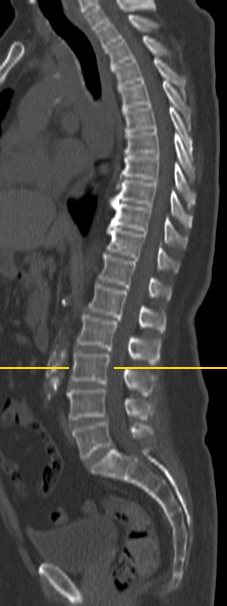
Sagittal CT along the spine; the yellow line, broken over the vertebra, marks the level of the next picture.
The line runs through the body of L3.
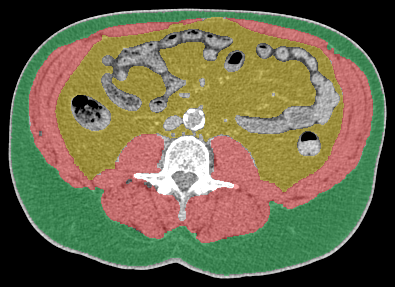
CT, axial slice, soft-tissue window, with three tissues tinted.
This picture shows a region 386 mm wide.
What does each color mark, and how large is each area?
Yellow: visceral fat, 220 cm²
Red: skeletal muscle, 211 cm²
Green: subcutaneous fat, 231 cm²